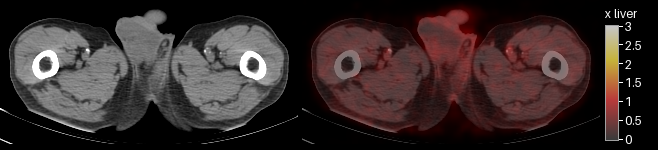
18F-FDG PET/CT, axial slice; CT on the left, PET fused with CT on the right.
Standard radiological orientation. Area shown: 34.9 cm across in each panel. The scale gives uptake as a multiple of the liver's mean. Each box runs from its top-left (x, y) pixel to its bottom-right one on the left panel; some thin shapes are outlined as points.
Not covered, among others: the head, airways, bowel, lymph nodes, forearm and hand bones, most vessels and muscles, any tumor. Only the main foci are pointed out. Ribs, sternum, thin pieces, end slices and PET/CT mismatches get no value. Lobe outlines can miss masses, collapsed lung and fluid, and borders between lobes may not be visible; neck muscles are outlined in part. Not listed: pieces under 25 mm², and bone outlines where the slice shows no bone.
Upper thighs.
Structures:
- Left gluteus maximus: (230, 87) to (260, 113); mean uptake 0.3 times the liver's
- Right gluteus maximus: outline (48, 89) (59, 92) (79, 111) (97, 116) (89, 118) (72, 115) (46, 106) (39, 96); mean uptake 0.3 times the liver's
- Left femur: (240, 51) to (266, 79); mean uptake 0.1 times the liver's
- Right femur: (32, 50) to (58, 79); mean uptake 0.1 times the liver's